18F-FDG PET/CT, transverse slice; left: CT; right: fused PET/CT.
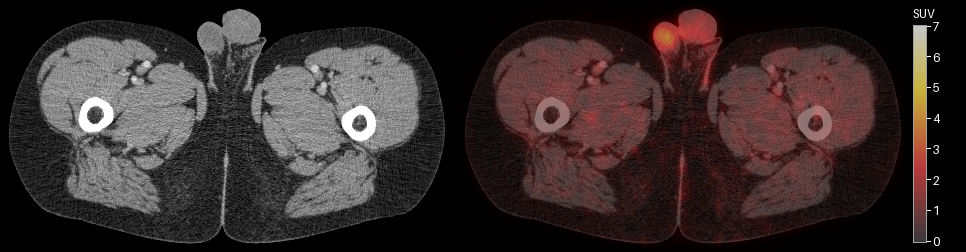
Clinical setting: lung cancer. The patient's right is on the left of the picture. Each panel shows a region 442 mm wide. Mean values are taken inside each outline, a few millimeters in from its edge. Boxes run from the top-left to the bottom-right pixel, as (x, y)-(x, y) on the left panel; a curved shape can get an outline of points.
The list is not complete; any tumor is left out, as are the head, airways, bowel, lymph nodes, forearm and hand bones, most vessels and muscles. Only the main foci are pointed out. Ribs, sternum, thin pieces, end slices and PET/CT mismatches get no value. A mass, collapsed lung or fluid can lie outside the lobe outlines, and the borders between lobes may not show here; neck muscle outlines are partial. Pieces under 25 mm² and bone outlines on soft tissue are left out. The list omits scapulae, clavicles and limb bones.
Level of the upper thighs, below the pelvic bones.
[{"structure": "left gluteus maximus", "location": "(297, 151)-(371, 212)", "uptake": "SUVmean about 0.6"}, {"structure": "right gluteus maximus", "location": "(76, 148)-(152, 206)", "uptake": "SUVmean about 0.6"}]